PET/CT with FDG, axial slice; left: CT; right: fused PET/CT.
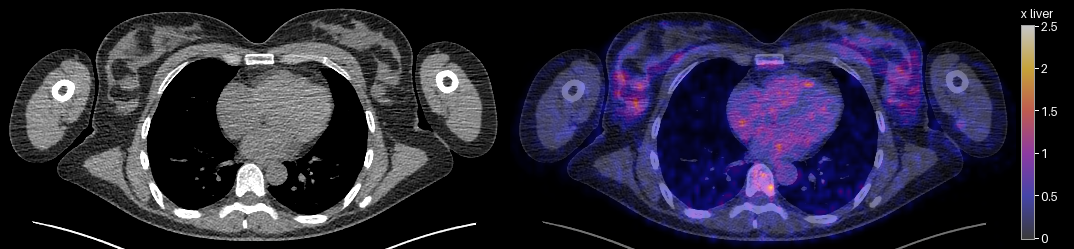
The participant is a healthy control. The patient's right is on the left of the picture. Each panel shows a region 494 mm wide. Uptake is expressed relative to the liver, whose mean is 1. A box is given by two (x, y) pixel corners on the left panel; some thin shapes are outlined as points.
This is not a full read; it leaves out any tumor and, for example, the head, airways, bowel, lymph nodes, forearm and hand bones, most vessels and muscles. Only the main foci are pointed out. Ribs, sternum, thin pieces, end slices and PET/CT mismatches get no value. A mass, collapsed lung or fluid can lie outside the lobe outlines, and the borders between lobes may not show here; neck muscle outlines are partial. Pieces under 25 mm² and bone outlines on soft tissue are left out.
Chest.
Left lower lobe (269, 136)-(366, 214): mean uptake 0.3 times the liver's. The right lower lobe is at (148, 135)-(239, 209), mean uptake 0.3 times the liver's. Right middle lobe, (148, 59)-(237, 146), mean uptake 0.2 times the liver's. The left upper lobe is at (317, 67)-(366, 144), mean uptake 0.2 times the liver's. The myocardium is at outline (308, 83) (329, 88) (333, 112) (326, 130) (318, 138) (297, 147) (296, 143) (317, 126) (322, 116) (322, 96) (310, 92) (290, 109) (268, 113) (276, 103), mean uptake 0.5 times the liver's. The left atrium is at (242, 128)-(295, 158), mean uptake 0.8 times the liver's. The right atrium is at (216, 85)-(261, 138), mean uptake 0.8 times the liver's. Left ventricle (267, 93)-(322, 142): mean uptake 0.7 times the liver's. The right ventricle is at (243, 70)-(309, 115), mean uptake 0.8 times the liver's. Aorta, (266, 162)-(288, 186), mean uptake 0.6 times the liver's. Left deep back muscles (250, 213)-(289, 230): mean uptake 0.3 times the liver's. Right deep back muscles (207, 211)-(242, 229): mean uptake 0.2 times the liver's. The left humerus is at (436, 70)-(458, 92), mean uptake 0.3 times the liver's. Right humerus (52, 79)-(74, 101): mean uptake 0.2 times the liver's. The left scapula is at (360, 197)-(370, 206). The sternum is at (245, 54)-(274, 64). Vertebrae (parts of two levels), (236, 163)-(264, 196) and (220, 202)-(276, 216) and (243, 220)-(246, 227), mean uptake 1.0 times the liver's. The right ribs are at (159, 63)-(184, 93) and (142, 117)-(149, 138) and (140, 153)-(147, 169) and (150, 184)-(162, 206) and (176, 210)-(200, 218). Left ribs at (323, 57)-(349, 79) and (367, 111)-(373, 130) and (365, 150)-(372, 167) and (342, 185)-(359, 209) and (295, 214)-(326, 223).